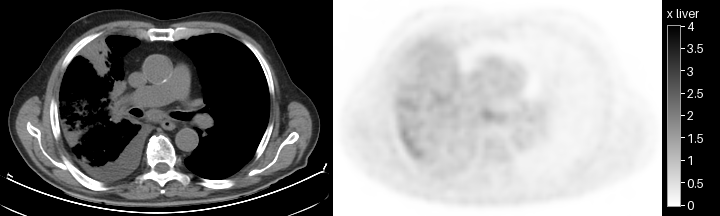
[18F]FDG PET/CT, axial slice; CT on the left, PET in inverted gray scale on the right.
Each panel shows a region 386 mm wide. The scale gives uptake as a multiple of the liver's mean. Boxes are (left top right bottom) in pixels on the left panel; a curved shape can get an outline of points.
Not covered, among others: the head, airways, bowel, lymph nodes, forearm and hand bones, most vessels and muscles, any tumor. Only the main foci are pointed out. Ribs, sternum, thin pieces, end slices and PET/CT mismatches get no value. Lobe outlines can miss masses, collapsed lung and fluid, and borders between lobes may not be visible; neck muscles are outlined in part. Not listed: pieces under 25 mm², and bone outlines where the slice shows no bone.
Thoracic level.
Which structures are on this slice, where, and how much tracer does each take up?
Left lower lobe, (185 125 262 178), mean uptake 0.2 times the liver's. The left upper lobe is at (175 34 269 133), mean uptake 0.2 times the liver's. The right upper lobe is at (106 37 138 54) and outline 73,60 75,63 79,63 79,69 75,74 76,78 67,79 64,83 63,92 61,93 65,73. Aorta, (143 54 170 83) and (175 127 198 151), mean uptake 0.7 times the liver's. Pulmonary artery outline 178,66 186,69 189,99 200,113 211,119 208,126 200,125 177,100 159,105 139,105 128,100 129,95 137,90 165,82: mean uptake 0.8 times the liver's. The left deep back muscles are at (166 182 192 196), mean uptake 0.3 times the liver's. Right deep back muscles (130 181 157 195): mean uptake 0.4 times the liver's. Left scapula: outline 291,133 296,133 298,135 297,138 293,142 287,143 281,147 273,163 259,172 249,174 253,170 259,170 266,167 275,158 281,144. Right scapula: outline 28,123 39,130 40,143 43,150 53,160 63,164 65,168 56,165 43,152 38,139 29,132 27,128. The sternum is at (149 28 174 40). Vertebra, (148 136 175 166) and (138 170 188 185), mean uptake 0.7 times the liver's. Right ribs at outline 96,34 98,34 85,43 66,65 63,65 66,57 77,44 83,39 and (51 102 59 138) and outline 70,165 87,178 100,183 105,189 92,189 82,184 73,175. The left ribs are at outline 247,44 250,44 265,62 270,73 273,93 270,92 261,63 and (256 126 271 158) and (201 180 231 188).
There is a focus of increased uptake in the chest, right of the midline (peak uptake 1.6 times the liver's mean), at (69 129 87 155).